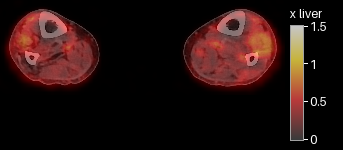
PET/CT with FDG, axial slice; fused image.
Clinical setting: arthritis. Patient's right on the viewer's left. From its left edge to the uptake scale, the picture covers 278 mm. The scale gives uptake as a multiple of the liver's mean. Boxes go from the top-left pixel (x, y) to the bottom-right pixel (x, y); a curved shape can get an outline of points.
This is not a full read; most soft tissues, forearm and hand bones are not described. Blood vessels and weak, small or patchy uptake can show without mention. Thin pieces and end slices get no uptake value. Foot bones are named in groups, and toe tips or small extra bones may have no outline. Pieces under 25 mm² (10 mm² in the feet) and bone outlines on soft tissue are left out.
The slice passes through the lower legs.
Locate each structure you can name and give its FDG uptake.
Left fibula at (245, 51) to (258, 65). Right fibula at (24, 51) to (38, 64). Left tibia (217, 10) to (246, 35): mean uptake 0.2 times the liver's. Right tibia, (39, 11) to (66, 38), mean uptake 0.2 times the liver's.